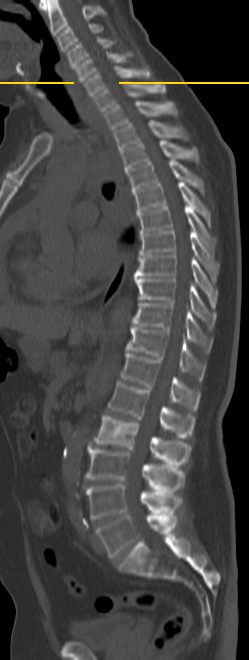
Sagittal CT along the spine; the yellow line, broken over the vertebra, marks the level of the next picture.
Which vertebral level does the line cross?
The slice is at C6.
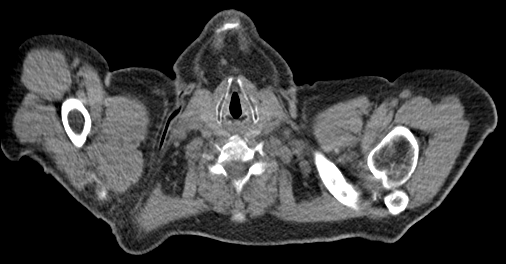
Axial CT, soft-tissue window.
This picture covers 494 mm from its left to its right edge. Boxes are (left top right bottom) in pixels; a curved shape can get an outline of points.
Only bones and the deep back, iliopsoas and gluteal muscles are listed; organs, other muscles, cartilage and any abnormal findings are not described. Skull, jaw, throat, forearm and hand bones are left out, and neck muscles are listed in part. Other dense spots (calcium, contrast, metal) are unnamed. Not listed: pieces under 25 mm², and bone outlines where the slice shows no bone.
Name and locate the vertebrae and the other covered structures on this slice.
Labeled structures:
C6 vertebra: (216 140 264 162) and (210 166 225 173)
Part of C7: (249 163 272 173) and (235 177 246 188)
Left clavicle: (314 152 359 207)
Left humerus: (367 126 417 189)
Right humerus: (62 98 90 147)
Left scapula: (382 187 407 214)
Left deep back muscles (part): (246 178 273 211)
Right deep back muscles (part): (200 177 230 206)